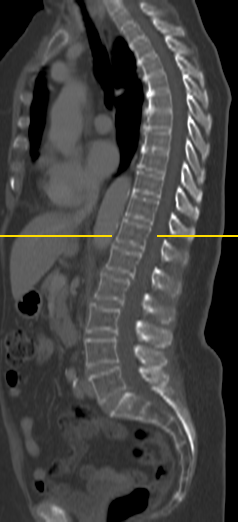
The yellow line on this side view shows where the following axial slice lies.
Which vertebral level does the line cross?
The line runs through the body of T12.
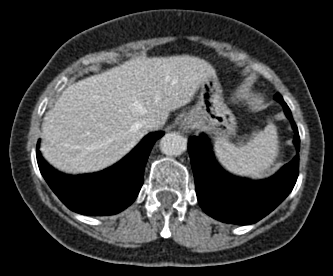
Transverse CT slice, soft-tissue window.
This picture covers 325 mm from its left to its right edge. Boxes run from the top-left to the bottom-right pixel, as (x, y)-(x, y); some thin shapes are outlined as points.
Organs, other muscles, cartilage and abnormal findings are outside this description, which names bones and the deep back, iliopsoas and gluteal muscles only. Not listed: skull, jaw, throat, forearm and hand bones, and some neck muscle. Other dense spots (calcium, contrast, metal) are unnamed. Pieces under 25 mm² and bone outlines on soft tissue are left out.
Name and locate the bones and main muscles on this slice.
Anatomy:
- Part of T11: (162, 213)-(170, 237)
- T12 vertebra: (146, 159)-(187, 220)
- Left 8th rib: (285, 98)-(293, 109)
- Left 9th rib: (299, 124)-(304, 138)
- Left 10th rib: (289, 174)-(301, 198)
- Left 11th rib: (232, 227)-(251, 234)
- Left 12th rib: (188, 190)-(195, 203)
- Right 8th rib: (55, 78)-(65, 89)
- Right 9th rib: (38, 99)-(45, 115)
- Right 10th rib: (31, 150)-(42, 180)
- Right 11th rib: (77, 216)-(101, 224)
- Right 12th rib: (139, 185)-(146, 199)
- Left deep back muscles: (172, 215)-(225, 249)
- Right deep back muscles: (103, 211)-(158, 243)